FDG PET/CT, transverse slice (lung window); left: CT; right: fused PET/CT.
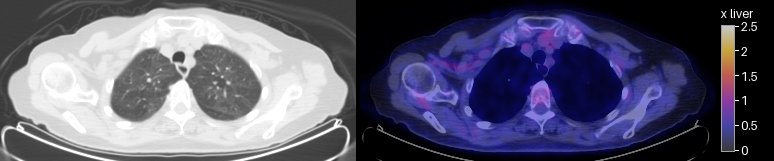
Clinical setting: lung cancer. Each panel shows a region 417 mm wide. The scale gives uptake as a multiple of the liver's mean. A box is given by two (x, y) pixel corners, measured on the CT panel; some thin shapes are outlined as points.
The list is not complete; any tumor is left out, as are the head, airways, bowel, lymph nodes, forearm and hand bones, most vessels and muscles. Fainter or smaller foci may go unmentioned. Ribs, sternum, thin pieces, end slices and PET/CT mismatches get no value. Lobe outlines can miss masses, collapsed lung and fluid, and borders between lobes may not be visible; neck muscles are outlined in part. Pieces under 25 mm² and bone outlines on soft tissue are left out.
Chest.
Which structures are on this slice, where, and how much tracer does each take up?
The left lower lobe is at (201, 107)-(239, 120). The left upper lobe is at (185, 44)-(261, 116), mean uptake 0.3 times the liver's. Right upper lobe, (110, 48)-(182, 121), mean uptake 0.3 times the liver's. Left deep back muscles, (185, 118)-(206, 133), mean uptake 0.5 times the liver's. Right deep back muscles, (155, 119)-(177, 133), mean uptake 0.5 times the liver's. Left clavicle: (194, 24)-(208, 36). Right clavicle: (155, 25)-(170, 37). Right humerus (42, 62)-(76, 99): mean uptake 0.4 times the liver's. Left scapula, outline (293, 83) (300, 86) (301, 94) (287, 103) (285, 115) (272, 135) (264, 136) (273, 124) (270, 118) (261, 119) (242, 130) (266, 113), mean uptake 0.4 times the liver's. The right scapula is at (67, 85)-(97, 103) and (63, 112)-(84, 131), mean uptake 0.5 times the liver's. The sternum is at (159, 16)-(202, 30). Vertebrae (parts of two levels) at (174, 81)-(186, 87) and (170, 87)-(190, 108) and (165, 111)-(193, 129). Right ribs: (107, 81)-(112, 92) and (105, 107)-(111, 115) and (116, 122)-(130, 128). Left ribs: (211, 36)-(224, 44) and (250, 63)-(261, 76) and (262, 87)-(268, 99) and (246, 110)-(259, 120).